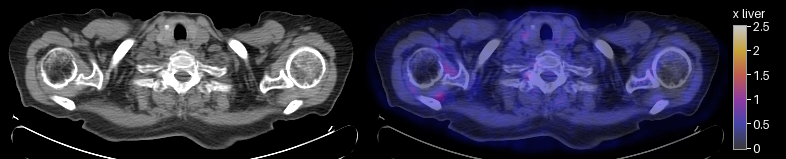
[18F]FDG PET/CT, axial view; CT on the left, PET fused with CT on the right.
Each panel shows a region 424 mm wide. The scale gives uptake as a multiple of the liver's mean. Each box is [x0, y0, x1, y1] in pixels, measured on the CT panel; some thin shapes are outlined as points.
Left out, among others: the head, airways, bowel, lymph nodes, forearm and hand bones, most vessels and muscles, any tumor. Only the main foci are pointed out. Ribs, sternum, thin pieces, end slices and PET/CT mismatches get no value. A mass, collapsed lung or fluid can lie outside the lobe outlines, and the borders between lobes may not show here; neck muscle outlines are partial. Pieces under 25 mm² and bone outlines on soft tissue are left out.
Lower neck and top of the chest.
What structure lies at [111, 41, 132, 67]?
Right clavicle.
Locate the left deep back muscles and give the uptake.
At [186, 89, 206, 112]; mean uptake 0.5 times the liver's.
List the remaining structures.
Left clavicle: [230, 41, 247, 58]
Right thyroid lobe: [159, 21, 174, 45]; mean uptake 0.5 times the liver's
Right scapula: [73, 62, 103, 87] and [51, 94, 73, 108]; mean uptake 0.5 times the liver's
Left scapula: [260, 70, 293, 91] and [285, 100, 303, 112]; mean uptake 0.5 times the liver's
Right deep back muscles: [154, 90, 176, 111]; mean uptake 0.4 times the liver's
Vertebrae (parts of three levels): [169, 51, 193, 63] and [157, 63, 202, 94] and [154, 80, 165, 91] and [199, 84, 210, 93]
Right ribs: [135, 63, 165, 72] and [136, 77, 160, 86]
Left ribs: [198, 62, 225, 76] and [209, 79, 228, 90]
Left humerus: [284, 46, 324, 89]; mean uptake 0.2 times the liver's
Right humerus: [41, 48, 77, 89]; mean uptake 0.2 times the liver's
Left thyroid lobe: [183, 22, 196, 39]